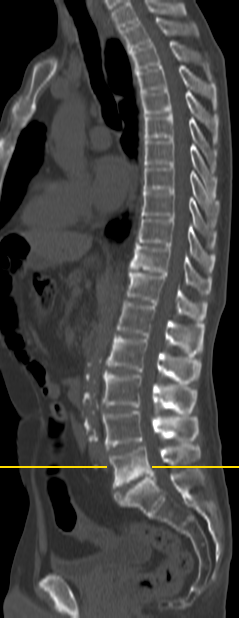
The yellow line on this side view shows where the following axial slice lies.
Level: L5.
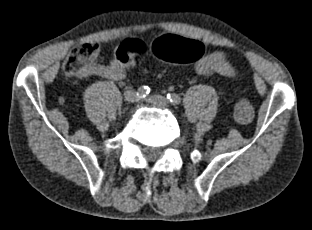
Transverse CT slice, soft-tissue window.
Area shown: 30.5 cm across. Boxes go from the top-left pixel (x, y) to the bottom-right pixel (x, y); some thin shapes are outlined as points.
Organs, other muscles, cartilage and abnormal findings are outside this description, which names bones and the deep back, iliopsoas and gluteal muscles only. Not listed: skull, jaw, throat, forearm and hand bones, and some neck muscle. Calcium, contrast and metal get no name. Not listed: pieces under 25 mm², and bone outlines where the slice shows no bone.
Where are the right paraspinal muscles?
At (101, 165) to (143, 208).
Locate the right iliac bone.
Outline (27, 65) (36, 68) (40, 102) (51, 122) (70, 142) (93, 151) (103, 172) (94, 195) (80, 160) (46, 124) (26, 89) (17, 84) (18, 74).
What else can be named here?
Right iliacus muscle: (49, 109) to (68, 131)
Left gluteus medius: outline (284, 112) (287, 114) (287, 128) (276, 158) (267, 170) (245, 184) (215, 190) (221, 172) (250, 151)
L5: (106, 108) to (179, 147) and (124, 149) to (145, 167) and (154, 155) to (174, 171)
Left iliac bone: outline (275, 82) (290, 86) (293, 105) (278, 113) (259, 138) (214, 177) (206, 201) (201, 198) (195, 179) (217, 155) (237, 151) (254, 138) (268, 111)
Right psoas muscle: (84, 82) to (120, 125)
Left paraspinal muscles: (157, 174) to (197, 211)
Sacrum: (191, 151) to (199, 162)
Left psoas muscle: (183, 86) to (216, 131)
Right iliopsoas muscle: (70, 131) to (88, 142)
Left iliacus muscle: (214, 131) to (245, 151) and (257, 102) to (267, 124)
Right gluteus medius: outline (23, 99) (51, 136) (79, 163) (83, 172) (80, 184) (47, 167) (32, 150) (21, 114)